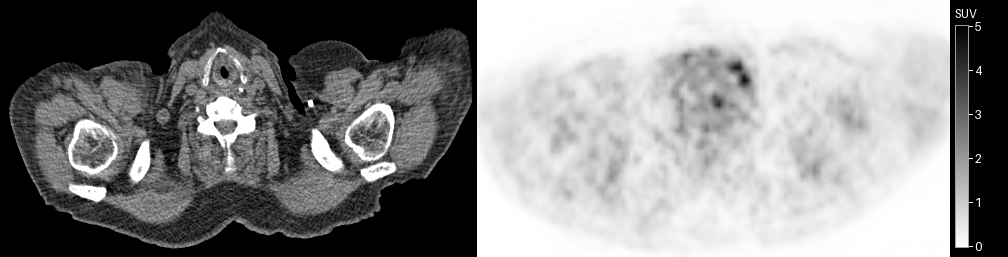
PET/CT with FDG, transverse slice; left: CT; right: PET, darker meaning more uptake.
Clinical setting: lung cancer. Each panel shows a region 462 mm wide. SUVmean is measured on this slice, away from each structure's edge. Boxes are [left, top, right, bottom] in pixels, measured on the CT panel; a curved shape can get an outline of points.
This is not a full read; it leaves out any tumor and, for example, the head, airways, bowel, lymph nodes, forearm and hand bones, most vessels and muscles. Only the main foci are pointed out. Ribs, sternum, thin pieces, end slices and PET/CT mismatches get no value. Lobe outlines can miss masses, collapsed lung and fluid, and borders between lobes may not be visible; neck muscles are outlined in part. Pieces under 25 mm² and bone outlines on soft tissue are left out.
Middle of the neck.
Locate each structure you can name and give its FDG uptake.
Outlined structures:
- Left deep back muscles (part): [236, 137, 261, 176]; SUVmean 0.9
- Right deep back muscles (part): [193, 140, 220, 176]; SUVmean 0.9
- Left clavicle: [311, 130, 343, 171]; SUVmean 1.3
- Right clavicle: [129, 141, 149, 181]; SUVmean 1.5
- Left humerus: [345, 103, 393, 162]; SUVmean 1.0
- Right humerus: [68, 120, 117, 174]; SUVmean 0.9
- Left scapula: [362, 159, 394, 181]; SUVmean 0.6
- Right scapula: [70, 184, 105, 201]; SUVmean 1.1
- Cervical vertebrae (parts of three levels): [210, 97, 235, 110] and outline 236,105 240,106 242,117 255,114 248,122 254,126 252,130 236,134 234,141 224,147 215,134 198,130 198,117 204,120 210,117 207,106 218,114 and [249, 120, 254, 125]